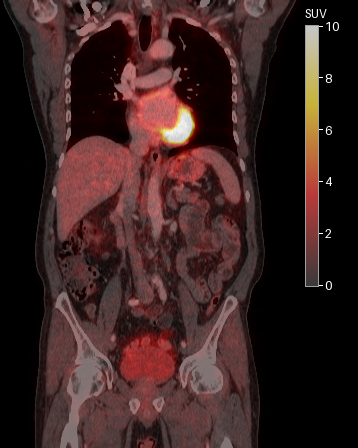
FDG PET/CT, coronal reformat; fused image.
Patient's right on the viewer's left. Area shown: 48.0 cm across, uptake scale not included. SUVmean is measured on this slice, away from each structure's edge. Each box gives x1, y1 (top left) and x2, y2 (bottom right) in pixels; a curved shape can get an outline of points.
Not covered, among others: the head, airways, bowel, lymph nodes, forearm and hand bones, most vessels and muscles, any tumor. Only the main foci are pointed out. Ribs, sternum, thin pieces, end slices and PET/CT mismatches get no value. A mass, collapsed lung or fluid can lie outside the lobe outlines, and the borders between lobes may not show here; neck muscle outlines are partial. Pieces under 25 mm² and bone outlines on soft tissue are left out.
The plane lies in the middle of the trunk.
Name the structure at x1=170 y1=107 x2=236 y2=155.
Left lower lobe, SUVmean about 0.4.
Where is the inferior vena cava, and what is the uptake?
Outline 131,137 136,141 147,142 148,148 146,153 140,157 138,192 134,209 130,214 135,252 142,262 142,271 134,267 130,260 129,236 124,228 124,206 120,201 124,172 131,153 129,149 and x1=143 y1=281 x2=148 y2=288; SUVmean about 1.8.
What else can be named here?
Right iliac artery: x1=129 y1=298 x2=139 y2=305
Left humerus: x1=244 y1=0 x2=264 y2=16; SUVmean about 0.5
Right clavicle: x1=92 y1=2 x2=100 y2=10
Right atrium: x1=127 y1=111 x2=153 y2=141; SUVmean about 2.0
Left gluteus medius: x1=227 y1=313 x2=244 y2=365; SUVmean about 1.1
Left iliac vein: x1=143 y1=291 x2=152 y2=301
Right pubic bone: x1=129 y1=397 x2=139 y2=413; SUVmean about 1.1
Right middle lobe: x1=71 y1=86 x2=125 y2=111; SUVmean about 0.6
Pulmonary artery: x1=134 y1=69 x2=170 y2=87; SUVmean about 1.6
Urinary bladder: x1=120 y1=349 x2=173 y2=381; peak SUV 3.7 in this picture
Left ribs: x1=185 y1=19 x2=200 y2=25 and x1=209 y1=34 x2=219 y2=40 and x1=224 y1=49 x2=229 y2=53 and x1=230 y1=60 x2=234 y2=66 and x1=232 y1=73 x2=236 y2=83 and x1=232 y1=92 x2=236 y2=102 and x1=232 y1=111 x2=236 y2=123 and x1=234 y1=131 x2=237 y2=143 and x1=240 y1=159 x2=244 y2=171 and x1=246 y1=191 x2=248 y2=201
Left common iliac artery: x1=157 y1=281 x2=166 y2=299
Left clavicle: x1=200 y1=0 x2=208 y2=6
Left gluteus minimus: x1=218 y1=319 x2=234 y2=370; SUVmean about 1.1
Right iliopsoas: outline 115,277 120,289 117,312 109,332 106,348 104,351 98,351 91,339 80,327 74,311 80,319 95,324 98,320 102,296 110,281; SUVmean about 0.7
Left upper lobe: x1=169 y1=19 x2=231 y2=126; SUVmean about 0.5
Right external iliac artery: x1=110 y1=334 x2=114 y2=340
Aorta: x1=147 y1=174 x2=162 y2=239 and x1=149 y1=41 x2=172 y2=57 and x1=155 y1=276 x2=158 y2=280; SUVmean about 1.8
Right gluteus medius: x1=46 y1=315 x2=62 y2=380; SUVmean about 1.0
Myocardium: x1=166 y1=105 x2=194 y2=145; over SUV 10, where the scale ends
Left atrium: x1=139 y1=90 x2=176 y2=134; SUVmean about 3.0
Left ilium and acetabulum: outline 230,294 236,298 236,305 225,317 219,330 219,335 215,339 215,359 213,363 211,365 198,366 193,372 188,372 187,380 183,387 179,380 179,367 187,356 194,354 204,346 207,337 220,318 224,302; SUVmean about 0.7
Right lower lobe: x1=68 y1=101 x2=128 y2=147; SUVmean about 0.4
Right femur: x1=60 y1=366 x2=103 y2=447; SUVmean about 0.5
Right ilium and acetabulum: outline 61,292 67,294 72,314 83,333 95,347 95,350 107,358 111,366 112,381 109,389 104,374 100,376 92,368 77,368 75,361 77,357 76,337 68,319 55,306; SUVmean about 0.7
Right humerus: x1=33 y1=0 x2=56 y2=23; SUVmean about 1.0
Left external iliac artery: x1=180 y1=341 x2=184 y2=346
Right upper lobe: x1=70 y1=22 x2=129 y2=91; SUVmean about 0.5
Left adrenal gland: x1=166 y1=191 x2=176 y2=209
Right gluteus minimus: x1=62 y1=317 x2=74 y2=366; SUVmean about 1.0
Right external iliac vein: x1=109 y1=341 x2=114 y2=350
Portal and splenic vein: x1=173 y1=187 x2=181 y2=190
Right ribs: x1=99 y1=22 x2=109 y2=31 and x1=80 y1=37 x2=88 y2=44 and x1=68 y1=54 x2=73 y2=59 and x1=65 y1=64 x2=69 y2=74 and x1=65 y1=79 x2=69 y2=87 and x1=65 y1=94 x2=69 y2=102 and x1=65 y1=111 x2=70 y2=121 and x1=65 y1=129 x2=69 y2=140 and x1=59 y1=154 x2=62 y2=168 and x1=52 y1=187 x2=54 y2=196
Liver: x1=56 y1=137 x2=129 y2=241; SUVmean about 2.0
Spleen: outline 199,148 219,154 231,167 239,187 239,198 236,203 227,198 221,186 220,178 212,165 191,155 193,150 198,150; SUVmean about 1.6
Left ventricle: x1=167 y1=111 x2=183 y2=136; SUVmean about 8.1
Right common iliac vein: x1=136 y1=287 x2=146 y2=299
Left femur: x1=190 y1=364 x2=222 y2=395 and x1=220 y1=435 x2=231 y2=447; SUVmean about 0.5
Stomach: x1=167 y1=156 x2=204 y2=181; SUVmean about 2.6
Vertebra: x1=145 y1=0 x2=150 y2=5
Left pubic bone: x1=153 y1=396 x2=163 y2=411; SUVmean about 1.1
Left external iliac vein: x1=180 y1=347 x2=186 y2=353
Pancreas: x1=176 y1=189 x2=198 y2=203; SUVmean about 1.2
Left iliopsoas: outline 182,287 187,291 195,306 196,321 199,326 211,319 222,306 219,318 205,337 203,344 199,350 192,353 187,350 187,332 185,331 180,297 and x1=209 y1=399 x2=220 y2=413; SUVmean about 0.7